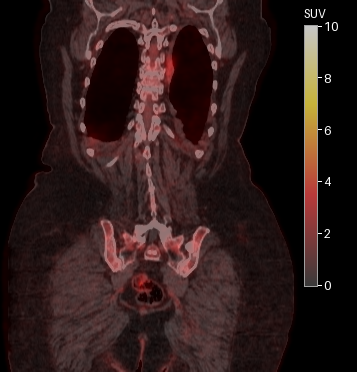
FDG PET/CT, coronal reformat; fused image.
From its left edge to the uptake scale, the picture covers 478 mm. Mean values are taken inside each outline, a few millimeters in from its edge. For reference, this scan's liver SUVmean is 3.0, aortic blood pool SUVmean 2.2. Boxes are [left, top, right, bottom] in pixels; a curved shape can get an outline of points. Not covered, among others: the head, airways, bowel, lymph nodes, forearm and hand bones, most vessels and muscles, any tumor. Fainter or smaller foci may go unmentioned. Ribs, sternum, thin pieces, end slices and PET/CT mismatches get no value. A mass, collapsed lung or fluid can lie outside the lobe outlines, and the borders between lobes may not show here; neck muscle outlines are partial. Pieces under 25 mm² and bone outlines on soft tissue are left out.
The plane lies in the back part of the trunk.
Left lower lobe [168, 26, 211, 141]: SUVmean about 0.7, well below the liver. Right lower lobe [85, 30, 137, 139]: SUVmean about 0.5, well below the liver. Left deep back muscles, [151, 139, 195, 224] and [156, 5, 173, 25], SUVmean about 0.8. Right deep back muscles, [108, 147, 148, 229] and [132, 5, 151, 25], SUVmean about 0.6. Left gluteus maximus, [167, 249, 238, 371], SUVmean about 0.7. The right gluteus maximus is at [52, 237, 123, 369], SUVmean about 0.7. Left gluteus medius [201, 233, 219, 257]: SUVmean about 0.6. Right gluteus medius [90, 223, 103, 250]: SUVmean about 0.6. Left ilium outline 198,226 205,226 208,228 208,232 203,235 200,242 195,266 190,273 182,276 179,274 179,267 189,255 190,242: SUVmean about 1.9. Right ilium [100, 219, 120, 271]: SUVmean about 2.1. Sacrum, [159, 233, 184, 273] and [119, 232, 144, 267] and [144, 247, 159, 260] and [185, 242, 189, 248], SUVmean about 1.6. Left scapula: outline 217,0 222,1 214,9 212,14 212,20 213,27 217,32 220,44 219,57 215,53 215,47 217,45 217,33 212,27 209,14 206,13 205,11 197,11 196,13 191,8 194,7 199,11 208,11 214,6. The right scapula is at outline 85,0 91,0 91,3 92,4 92,6 94,7 95,10 98,12 103,12 104,14 109,14 110,12 117,11 118,9 119,9 119,10 117,11 116,13 115,13 114,15 112,16 112,17 109,17 108,15 104,15 103,17 101,17 99,19 98,21 98,24 97,25 97,29 95,32 95,34 93,34 92,35 91,38 89,39 89,41 88,42 88,50 90,53 90,57 89,57 88,59 87,59 87,58 85,57 85,51 86,50 86,47 87,46 87,42 90,36 90,33 92,33 94,32 97,27 97,19 95,15 95,12 93,11 91,8 89,8. Vertebrae (parts of 15 levels), [152, 9, 153, 15] and [151, 19, 157, 27] and [137, 25, 169, 39] and [145, 39, 149, 48] and [157, 39, 161, 50] and [142, 58, 161, 73] and [141, 72, 159, 88] and [140, 88, 157, 101] and [139, 104, 143, 111] and [153, 105, 157, 113] and [135, 116, 144, 141] and [148, 118, 159, 139] and [134, 139, 138, 146] and [156, 142, 158, 145] and [142, 146, 149, 159] and [146, 163, 150, 176] and [148, 179, 153, 190] and [150, 191, 155, 206] and [151, 207, 155, 220] and [164, 216, 167, 220] and [166, 218, 170, 222] and [138, 221, 166, 234], SUVmean about 1.5. The right ribs are at [105, 19, 138, 32] and [138, 37, 143, 45] and [95, 40, 102, 50] and [141, 53, 144, 62] and [90, 58, 94, 67] and [139, 67, 142, 76] and [84, 77, 88, 87] and [137, 82, 140, 92] and [80, 98, 83, 108] and [134, 100, 138, 108] and [128, 121, 133, 129] and [81, 123, 84, 132] and [86, 149, 92, 155] and [107, 158, 116, 166]. Left ribs at [169, 25, 175, 31] and [200, 28, 207, 38] and [162, 39, 167, 46] and [207, 44, 213, 53] and [160, 53, 163, 62] and [211, 61, 216, 69] and [160, 68, 164, 78] and [212, 81, 216, 90] and [159, 86, 162, 94] and [159, 104, 164, 111] and [211, 105, 215, 115] and [164, 126, 172, 136] and [208, 128, 213, 136] and [196, 151, 202, 157].